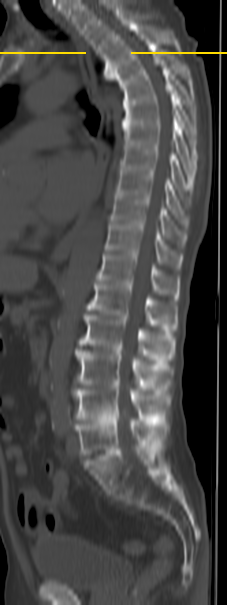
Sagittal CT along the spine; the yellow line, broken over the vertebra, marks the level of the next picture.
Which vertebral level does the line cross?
Level: T3.
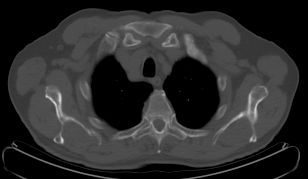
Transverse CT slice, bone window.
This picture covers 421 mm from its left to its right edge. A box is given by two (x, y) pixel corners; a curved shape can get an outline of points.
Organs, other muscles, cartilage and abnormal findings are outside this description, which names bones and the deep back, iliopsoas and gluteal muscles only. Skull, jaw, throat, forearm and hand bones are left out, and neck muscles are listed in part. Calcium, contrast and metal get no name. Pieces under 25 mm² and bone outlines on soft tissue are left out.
T3 vertebra: (146, 93)-(171, 117). Part of T4: outline (164, 118) (168, 118) (169, 125) (182, 134) (183, 139) (167, 134) (158, 143) (158, 140) (149, 134) (136, 139) (133, 137) (145, 128) (151, 119) (154, 128) (160, 132) (165, 126). Left 1st rib at (188, 48)-(205, 63). The left 2nd rib is at (218, 77)-(225, 90). The left 3rd rib is at (216, 106)-(225, 119). Left 4th rib at outline (173, 114) (175, 120) (185, 129) (204, 132) (197, 136) (187, 135) (181, 129) (172, 125) (171, 117). Right 1st rib: (99, 34)-(117, 54). Right 2nd rib at (81, 84)-(90, 99). The right 3rd rib is at (90, 118)-(101, 128). Right 4th rib: outline (144, 115) (147, 118) (147, 122) (143, 127) (136, 129) (127, 137) (118, 138) (115, 136) (120, 132) (134, 128) (142, 121). Sternum at (126, 21)-(172, 37). Left clavicle: (162, 33)-(180, 47). The right clavicle is at (122, 32)-(140, 46). Left scapula at outline (257, 84) (266, 88) (267, 95) (256, 108) (258, 115) (254, 126) (256, 139) (250, 141) (253, 131) (249, 121) (243, 117) (231, 122) (216, 138) (217, 132) (244, 109) (250, 90). Right scapula at outline (49, 85) (56, 86) (61, 92) (63, 110) (93, 130) (96, 135) (90, 134) (81, 125) (69, 120) (62, 128) (63, 142) (59, 143) (54, 140) (61, 125) (56, 117) (53, 103) (45, 96) (45, 88). Left deep back muscles at (162, 136)-(182, 151). The right deep back muscles are at (133, 136)-(155, 151).